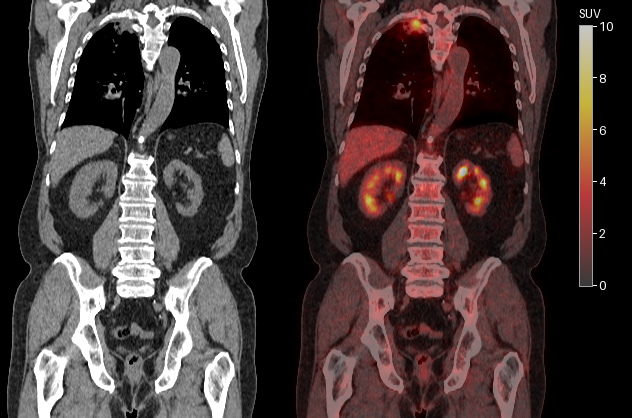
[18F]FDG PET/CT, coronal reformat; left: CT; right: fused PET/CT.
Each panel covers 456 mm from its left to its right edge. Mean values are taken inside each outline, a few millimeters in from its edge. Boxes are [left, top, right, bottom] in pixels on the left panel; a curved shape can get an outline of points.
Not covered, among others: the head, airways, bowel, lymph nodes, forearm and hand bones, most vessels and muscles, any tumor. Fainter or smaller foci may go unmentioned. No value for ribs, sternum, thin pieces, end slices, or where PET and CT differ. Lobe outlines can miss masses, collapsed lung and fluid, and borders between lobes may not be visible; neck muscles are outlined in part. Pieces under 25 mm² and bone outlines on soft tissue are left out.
The plane lies in the back part of the trunk.
[{"structure": "left kidney", "location": "[162, 159, 202, 215]", "uptake": "SUVmean about 3.6"}, {"structure": "right kidney", "location": "[68, 159, 116, 216]", "uptake": "SUVmean about 3.5"}, {"structure": "liver", "location": "[51, 126, 114, 185]", "uptake": "SUVmean about 2.6"}, {"structure": "left lower lobe", "location": "[161, 54, 227, 130]", "uptake": "SUVmean about 0.5"}, {"structure": "right lower lobe", "location": "[62, 56, 142, 136]", "uptake": "SUVmean about 0.6"}, {"structure": "left upper lobe", "location": "[168, 17, 222, 72]", "uptake": "SUVmean about 0.4"}, {"structure": "right upper lobe", "location": "[77, 24, 138, 72]", "uptake": "SUVmean about 0.5"}, {"structure": "spleen", "location": "[217, 133, 233, 166]", "uptake": "SUVmean about 1.8"}, {"structure": "aorta", "location": "[139, 47, 179, 138] and [139, 144, 142, 149]", "uptake": "SUVmean about 1.5"}, {"structure": "portal and splenic vein", "location": "[197, 152, 202, 156]"}, {"structure": "left deep back muscles", "location": "[156, 0, 170, 6]"}, {"structure": "right deep back muscles", "location": "[125, 0, 142, 10]", "uptake": "SUVmean about 1.0"}, {"structure": "left gluteus medius", "location": "[195, 266, 236, 348]", "uptake": "SUVmean about 0.9"}, {"structure": "right gluteus medius", "location": "[27, 262, 67, 355]", "uptake": "SUVmean about 0.9"}, {"structure": "left gluteus minimus", "location": "outline 193,313 196,315 197,325 202,335 210,345 208,348 202,346 193,333", "uptake": "SUVmean about 1.2"}, {"structure": "right gluteus minimus", "location": "outline 72,296 75,296 79,309 76,327 66,342 55,348 46,348 61,335 70,316", "uptake": "SUVmean about 1.2"}, {"structure": "left psoas", "location": "[155, 195, 177, 260]", "uptake": "SUVmean about 1.0"}, {"structure": "left iliacus", "location": "[176, 268, 185, 280]"}, {"structure": "right psoas", "location": "[95, 202, 117, 265]", "uptake": "SUVmean about 0.8"}, {"structure": "right iliopsoas", "location": "[80, 259, 97, 286]"}, {"structure": "left ilium, acetabulum and ischium", "location": "outline 200,257 210,259 210,263 201,272 187,298 188,316 185,327 191,339 191,346 179,360 177,374 172,385 156,393 155,381 164,370 165,354 176,323 176,319 169,308 173,289 186,284 190,268", "uptake": "SUVmean about 1.3"}, {"structure": "right ilium, acetabulum and ischium", "location": "outline 62,253 71,253 78,262 81,268 79,278 84,287 87,289 98,287 98,306 100,308 95,313 93,321 98,342 100,343 100,350 102,351 102,365 113,381 114,387 111,393 107,389 99,387 93,380 88,362 72,338 80,321 80,298 68,275 67,266 60,260 54,261", "uptake": "SUVmean about 1.3"}, {"structure": "sacrum", "location": "[117, 283, 153, 297] and [164, 287, 172, 306] and [99, 287, 104, 305]", "uptake": "SUVmean about 2.1"}, {"structure": "right clavicle", "location": "[87, 0, 94, 1]"}, {"structure": "left femur", "location": "[204, 352, 233, 417]", "uptake": "SUVmean about 0.8"}, {"structure": "right femur", "location": "[34, 349, 68, 417]", "uptake": "SUVmean about 0.8"}, {"structure": "left humerus", "location": "[234, 0, 244, 5]"}, {"structure": "right humerus", "location": "[49, 0, 62, 8]"}, {"structure": "left scapula", "location": "outline 209,0 233,0 239,6 238,12 233,17 233,25 238,34 246,67 246,95 244,102 240,100 242,81 228,21 222,9 218,5 212,5", "uptake": "SUVmean about 1.0"}, {"structure": "right scapula", "location": "outline 70,0 73,2 86,0 89,2 89,6 85,12 77,15 68,30 58,80 53,92 53,102 51,102 52,60 57,43 65,31 65,24 57,13 64,2 69,2", "uptake": "SUVmean about 1.0"}, {"structure": "vertebrae (parts of 11 levels)", "location": "[143, 4, 158, 12] and [155, 6, 174, 20] and [127, 9, 147, 21] and [140, 21, 164, 38] and [143, 39, 163, 55] and [143, 52, 156, 66] and [126, 157, 155, 179] and [120, 180, 154, 200] and [119, 202, 154, 222] and [118, 225, 152, 243] and [118, 246, 152, 263] and [113, 264, 159, 282]", "uptake": "SUVmean about 2.4"}, {"structure": "right ribs", "location": "outline 123,11 125,11 124,16 119,16 118,18 110,18 109,20 105,20 101,23 101,21 108,15 111,15 112,13 122,13 and [133, 24, 141, 31] and [82, 32, 91, 42] and [140, 36, 142, 42] and [75, 47, 81, 57] and [70, 64, 76, 72] and [68, 79, 73, 87] and [66, 94, 70, 102] and [58, 112, 64, 125] and [50, 141, 55, 153] and [46, 174, 48, 185]"}, {"structure": "left ribs", "location": "[175, 7, 200, 20] and [164, 22, 169, 29] and [211, 28, 218, 36] and [220, 43, 225, 55] and [223, 62, 228, 70] and [225, 81, 230, 91] and [227, 99, 231, 110] and [229, 120, 233, 134] and [236, 150, 238, 162] and [235, 186, 238, 192]"}]
On PET there is increased uptake at [167, 165, 178, 179], [183, 197, 195, 211] and [189, 178, 197, 190], in or next to the left kidney (highest among them: peak over SUV 10, where the scale ends). Increased uptake in or close to the right kidney lies at [74, 191, 87, 211], [78, 172, 89, 188] and [95, 167, 112, 183]; highest among them: peak SUV 8.5 in this picture.
Focal uptake in the lower neck or upper chest, right of the midline, next to a right rib and the spine, at [120, 17, 133, 31]: peak SUV 8.4 in this picture.